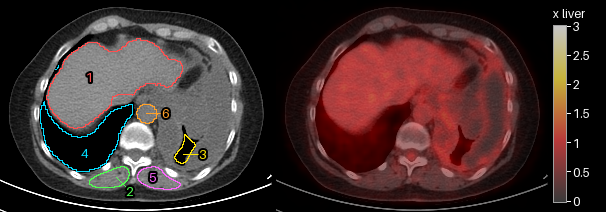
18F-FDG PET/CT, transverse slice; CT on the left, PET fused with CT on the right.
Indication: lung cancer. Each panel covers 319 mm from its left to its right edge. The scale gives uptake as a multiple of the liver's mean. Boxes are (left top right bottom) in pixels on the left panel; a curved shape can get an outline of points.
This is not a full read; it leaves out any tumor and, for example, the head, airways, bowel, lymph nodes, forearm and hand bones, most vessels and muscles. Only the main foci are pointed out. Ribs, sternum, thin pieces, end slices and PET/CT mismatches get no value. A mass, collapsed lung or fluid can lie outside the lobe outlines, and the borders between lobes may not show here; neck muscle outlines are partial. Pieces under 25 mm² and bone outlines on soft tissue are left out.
Level of the lung bases and upper abdomen.
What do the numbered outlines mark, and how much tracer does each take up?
1: liver, here 1.0 times the whole liver's mean
2: right deep back muscles, mean uptake 0.4 times the liver's
3: left lower lobe
4: right lower lobe, mean uptake 0.5 times the liver's
5: left deep back muscles, mean uptake 0.3 times the liver's
6: aorta, mean uptake 0.8 times the liver's
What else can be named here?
Right middle lobe: (72 38 84 49)
Inferior vena cava: (112 95 132 105)
Vertebrae (parts of two levels): (127 123 149 141) and (121 138 151 149) and (123 158 149 175)
Right ribs: (55 46 67 60) and (40 79 47 91) and (34 107 38 120) and (42 143 50 156) and (102 163 110 169) and (70 171 83 178)
Left ribs: (209 40 220 51) and (229 72 236 83) and (232 100 235 111) and (227 130 234 147) and (193 168 210 179) and (164 168 177 176)